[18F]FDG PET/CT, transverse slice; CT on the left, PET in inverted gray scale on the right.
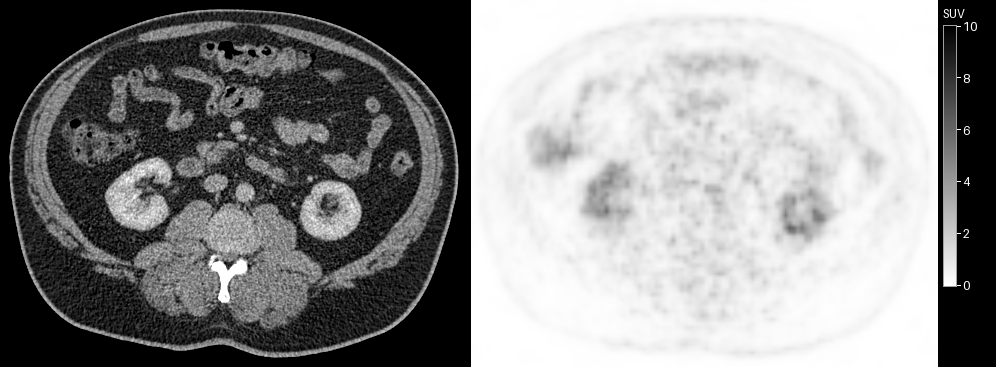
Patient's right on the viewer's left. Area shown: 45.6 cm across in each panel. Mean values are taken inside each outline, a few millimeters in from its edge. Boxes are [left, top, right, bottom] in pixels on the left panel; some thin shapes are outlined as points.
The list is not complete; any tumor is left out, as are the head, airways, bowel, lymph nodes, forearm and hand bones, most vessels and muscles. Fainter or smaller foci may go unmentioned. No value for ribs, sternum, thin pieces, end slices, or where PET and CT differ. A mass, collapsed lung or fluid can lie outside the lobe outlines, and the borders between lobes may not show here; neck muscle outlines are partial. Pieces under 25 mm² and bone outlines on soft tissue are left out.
Abdominal level.
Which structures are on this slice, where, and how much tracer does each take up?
Left kidney [300, 181, 360, 240]: mean SUV 3.2. Right kidney [106, 158, 171, 229]: mean SUV 3.0. Pancreas: [196, 141, 234, 161]. The aorta is at [235, 182, 254, 201], mean SUV 2.5. IVC, [204, 175, 226, 192], mean SUV 2.0. The left paraspinal muscles are at [232, 270, 303, 323], mean SUV 0.8. Right paraspinal muscles [146, 262, 217, 314]: mean SUV 0.7. Left psoas muscle [255, 205, 294, 258]: mean SUV 0.8. Right psoas muscle, [166, 201, 209, 252], mean SUV 0.8. Vertebrae (parts of two levels): [209, 255, 215, 264] and [240, 259, 246, 269] and outline 216,261 222,262 227,272 238,262 243,268 243,272 236,272 226,282 228,293 226,301 218,298 221,278 218,272 212,269 213,262.
Increased uptake in or close to the left kidney lies at [313, 209, 316, 218], [314, 222, 334, 233] and [341, 209, 353, 222]; highest among them: SUV up to 6.1 here. Increased uptake in or close to the right kidney lies at [119, 186, 124, 195], [124, 205, 138, 215] and [130, 171, 143, 187]; brightest of these: SUV up to 5.7 here.
There is increased uptake outside the named organs at [90, 148, 98, 157] (SUV up to 4.7 here).